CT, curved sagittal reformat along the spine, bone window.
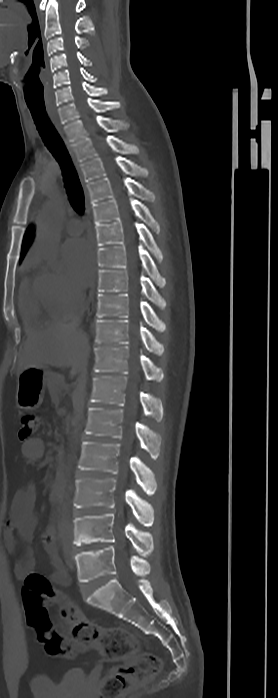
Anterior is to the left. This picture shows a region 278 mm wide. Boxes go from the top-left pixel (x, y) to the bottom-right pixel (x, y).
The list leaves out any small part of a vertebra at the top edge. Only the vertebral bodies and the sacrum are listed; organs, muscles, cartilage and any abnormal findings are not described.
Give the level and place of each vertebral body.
C2: (45, 0) to (60, 35) (only partly shown). C3: (48, 36) to (63, 49). C4 at (51, 54) to (66, 65). C5: (54, 70) to (69, 83). C6: (57, 86) to (72, 100). C7 at (60, 102) to (77, 119). T1: (65, 120) to (85, 137). The T2 vertebra is at (75, 138) to (95, 156). The T3 vertebra is at (84, 156) to (103, 177). T4: (88, 178) to (111, 199). The T5 vertebra is at (94, 198) to (119, 221). The T6 vertebra is at (96, 221) to (123, 243). T7: (98, 244) to (126, 265). T8 at (99, 268) to (128, 289). T9 at (99, 294) to (128, 315). T10: (96, 318) to (128, 341). T11 at (96, 346) to (128, 371). T12: (93, 376) to (126, 402). L1 at (87, 408) to (122, 435). The L2 vertebra is at (79, 440) to (119, 469). L3 at (75, 478) to (114, 505). L4 at (75, 513) to (112, 542). L5 at (76, 546) to (116, 581). Sacrum and coccyx at (87, 578) to (186, 677).